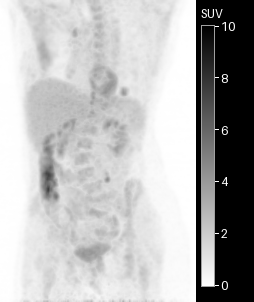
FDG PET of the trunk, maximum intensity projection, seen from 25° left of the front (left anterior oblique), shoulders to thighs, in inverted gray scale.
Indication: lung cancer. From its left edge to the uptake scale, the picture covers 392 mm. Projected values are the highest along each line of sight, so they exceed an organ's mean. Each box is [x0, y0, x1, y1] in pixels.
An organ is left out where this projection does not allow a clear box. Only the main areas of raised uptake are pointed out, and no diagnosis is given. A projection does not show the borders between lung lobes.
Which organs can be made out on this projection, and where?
From top to bottom:
Heart: [63, 55, 118, 101]; SUV up to 4.2 here
Liver: [25, 78, 121, 158]; around SUV 2.4 as projected
Spleen: [111, 94, 146, 134]; around SUV 1.9 as projected
Left kidney: [97, 110, 133, 161]; SUV up to 4.3 here
Right kidney: [47, 112, 82, 168]; SUV up to 4.3 here
Bladder: [72, 241, 112, 264]; SUV up to 4.2 here
Focal uptake in the right lung field, in or next to the lower lobe of the right lung, at [72, 28, 77, 36]: SUV up to 3.4 here. There is a focus of increased uptake in the chest, right of the midline (SUV up to 3.3 here), at [38, 41, 50, 60].
Further areas of uptake project over the abdomen or pelvis at [40, 145, 59, 200]; SUV up to 7.5 here.